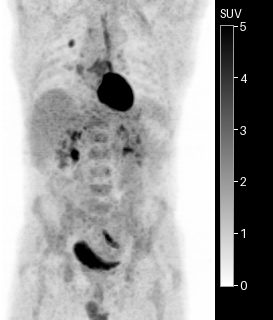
MIP of an FDG PET scan, anterior view, shoulders to thighs, in inverted gray scale.
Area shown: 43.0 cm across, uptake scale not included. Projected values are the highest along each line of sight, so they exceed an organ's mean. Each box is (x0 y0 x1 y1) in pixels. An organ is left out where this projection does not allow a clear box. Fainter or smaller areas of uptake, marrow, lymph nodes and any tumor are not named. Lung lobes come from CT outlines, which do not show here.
| Structure | Location | Uptake |
|---|---|---|
| heart | (67 58 134 114) | peak over SUV 5, where the scale ends |
| liver | (28 88 116 176) | projected value about SUV 2.0 |
| left kidney | (107 119 151 174) | peak SUV 4.9 in this picture |
| right kidney | (49 119 91 173) | peak over SUV 5, where the scale ends |
| urinary bladder | (71 242 119 275) | peak over SUV 5, where the scale ends |
A focus of increased uptake lies in the right lung field, in or next to the right upper lobe, at (67 40 74 47); peak SUV 4.1 in this picture. Increased uptake in the chest, near the midline covers (100 17 110 59) (peak SUV 3.7 in this picture). There is a focus of increased uptake in the chest, near the midline (peak SUV 3.7 in this picture), at (103 66 107 72).
Further areas of uptake project over the abdomen or pelvis at (102 230 112 243); peak over SUV 5, where the scale ends.